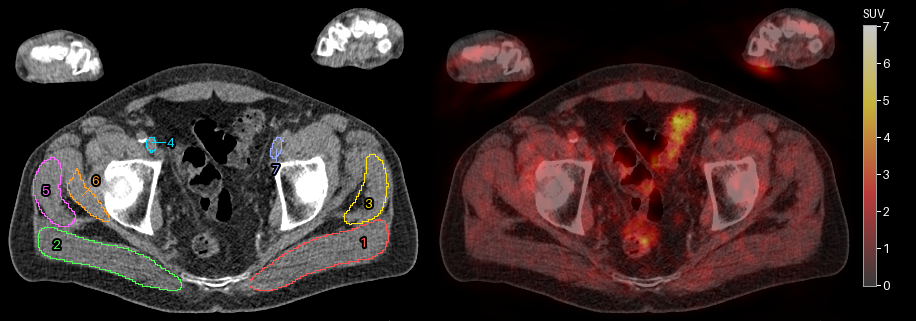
PET/CT with FDG, axial slice; CT on the left, PET fused with CT on the right.
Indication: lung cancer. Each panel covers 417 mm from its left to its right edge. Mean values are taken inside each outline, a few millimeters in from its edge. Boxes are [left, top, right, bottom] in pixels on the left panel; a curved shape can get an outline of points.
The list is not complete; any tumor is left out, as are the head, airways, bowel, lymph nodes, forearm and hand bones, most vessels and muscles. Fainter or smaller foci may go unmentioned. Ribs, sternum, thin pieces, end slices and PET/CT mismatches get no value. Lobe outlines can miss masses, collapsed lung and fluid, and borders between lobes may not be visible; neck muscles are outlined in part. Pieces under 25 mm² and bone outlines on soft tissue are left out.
Pelvic level.
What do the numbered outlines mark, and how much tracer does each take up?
1: left gluteus maximus, SUVmean about 1.1
2: right gluteus maximus, SUVmean about 0.9
3: left gluteus medius, SUVmean about 1.0
4: right external iliac or femoral vein
5: right gluteus medius, SUVmean about 1.1
6: right gluteus minimus, SUVmean about 1.4
7: left external iliac or femoral vein
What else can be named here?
Left external iliac or femoral artery: [281, 130, 291, 139]
Right external iliac or femoral artery: [136, 131, 146, 141]
Left gluteus minimus: [327, 150, 360, 213]; SUVmean about 1.0
Left iliopsoas: [282, 122, 335, 156]; SUVmean about 1.4
Right iliopsoas: [93, 125, 143, 158]; SUVmean about 1.3
Left ilium and acetabulum: [273, 156, 328, 230]; SUVmean about 0.9
Right ilium and acetabulum: [104, 159, 161, 235]; SUVmean about 0.8
Sacrum: [181, 274, 246, 289]
Further areas of uptake in the abdomen or pelvis: [241, 115, 259, 132]; peak SUV 5.1 in this picture.